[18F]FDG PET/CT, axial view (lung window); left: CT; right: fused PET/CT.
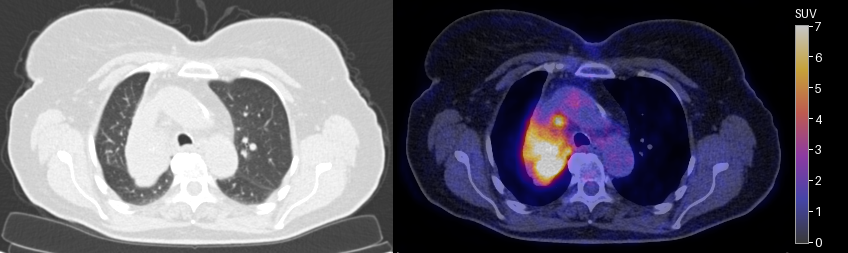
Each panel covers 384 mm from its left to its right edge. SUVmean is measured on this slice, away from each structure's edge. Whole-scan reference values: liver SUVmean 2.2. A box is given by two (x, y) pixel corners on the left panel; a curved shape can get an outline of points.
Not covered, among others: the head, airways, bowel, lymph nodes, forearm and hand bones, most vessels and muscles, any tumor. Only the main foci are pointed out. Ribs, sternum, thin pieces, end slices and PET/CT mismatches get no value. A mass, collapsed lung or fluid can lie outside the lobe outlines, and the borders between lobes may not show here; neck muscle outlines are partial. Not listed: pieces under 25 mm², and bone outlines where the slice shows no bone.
Chest.
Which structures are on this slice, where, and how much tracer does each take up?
Structures:
- Left lower lobe: (216, 174)-(272, 203)
- Right lower lobe: (102, 166)-(149, 204); SUVmean 0.8, well below the liver
- Left upper lobe: (209, 79)-(291, 190); SUVmean 0.4, well below the liver
- Right upper lobe: (95, 72)-(149, 167) and (147, 168)-(172, 200); SUVmean 0.4, well below the liver
- Aorta: (167, 89)-(209, 128) and (205, 135)-(237, 176); SUVmean 1.8, below the liver
- Left deep back muscles: (198, 203)-(226, 221); SUVmean 0.6
- Right deep back muscles: (162, 203)-(189, 221); SUVmean 0.8
- Left scapula: outline (321, 163) (329, 163) (330, 167) (318, 176) (315, 191) (306, 200) (294, 206) (285, 216) (283, 225) (277, 227) (276, 225) (284, 214) (313, 190) (316, 167)
- Right scapula: outline (59, 151) (69, 154) (76, 183) (97, 203) (104, 216) (100, 214) (96, 205) (77, 188) (71, 177) (69, 166) (57, 154)
- Sternum: (179, 62)-(216, 77)
- Vertebra: (167, 154)-(218, 208); SUVmean 1.6
- Right ribs: (129, 65)-(155, 74) and (90, 139)-(95, 165) and (96, 177)-(106, 193) and (110, 200)-(134, 213)
- Left ribs: (242, 72)-(283, 101) and (290, 157)-(297, 174) and (278, 186)-(288, 199) and (258, 203)-(274, 213)
Increased uptake in the chest, right of the midline, next to the right upper lobe and the right lower lobe covers (123, 111)-(178, 185) (peak above SUV 7, the top of the scale).